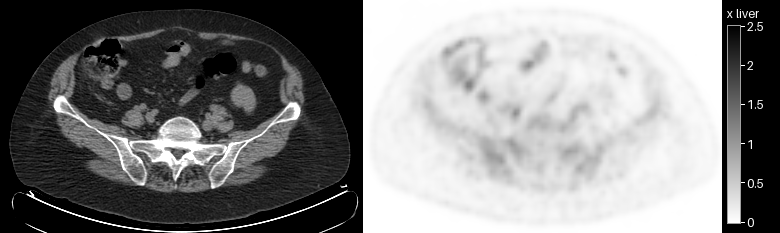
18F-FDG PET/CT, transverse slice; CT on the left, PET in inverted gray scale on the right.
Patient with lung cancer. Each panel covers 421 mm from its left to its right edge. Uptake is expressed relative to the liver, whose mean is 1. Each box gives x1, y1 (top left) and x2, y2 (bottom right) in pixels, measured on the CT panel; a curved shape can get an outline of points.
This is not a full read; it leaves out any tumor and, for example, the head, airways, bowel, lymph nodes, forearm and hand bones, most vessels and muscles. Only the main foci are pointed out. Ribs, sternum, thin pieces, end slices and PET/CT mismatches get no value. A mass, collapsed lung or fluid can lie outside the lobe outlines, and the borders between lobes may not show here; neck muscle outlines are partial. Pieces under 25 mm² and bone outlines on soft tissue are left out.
Pelvis.
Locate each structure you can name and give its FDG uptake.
Anatomy and uptake:
Left iliac artery: x1=206 y1=108 x2=213 y2=114
Right iliac artery: x1=140 y1=104 x2=145 y2=110
Left iliac vein: x1=202 y1=120 x2=211 y2=130
Right iliac vein: x1=145 y1=112 x2=154 y2=123
Left deep back muscles: x1=180 y1=170 x2=206 y2=191; mean uptake 0.3 times the liver's
Right deep back muscles: x1=148 y1=168 x2=171 y2=191; mean uptake 0.3 times the liver's
Left gluteus maximus: x1=231 y1=167 x2=262 y2=182; mean uptake 0.3 times the liver's
Right gluteus maximus: x1=87 y1=160 x2=124 y2=180; mean uptake 0.3 times the liver's
Left gluteus medius: x1=237 y1=121 x2=292 y2=167; mean uptake 0.3 times the liver's
Right gluteus medius: outline 59,115 75,121 108,143 116,151 118,161 115,163 104,159 71,141 57,123; mean uptake 0.4 times the liver's
Left psoas: x1=209 y1=107 x2=231 y2=131; mean uptake 0.3 times the liver's
Left iliacus: outline 265,121 265,125 253,135 237,140 229,139 232,134 253,128
Right psoas: x1=124 y1=108 x2=142 y2=126; mean uptake 0.4 times the liver's
Right iliacus: outline 85,117 118,127 125,133 119,135 102,130 91,124
Left ilium: outline 292,102 298,105 298,116 277,124 248,142 238,152 232,171 224,181 211,187 209,173 224,156 228,146 262,132; mean uptake 0.6 times the liver's
Right ilium: outline 59,96 63,96 73,110 93,126 127,140 131,152 140,159 145,169 143,184 136,183 123,169 117,149 107,138 80,120 55,109 54,102; mean uptake 0.7 times the liver's
Sacrum: x1=129 y1=135 x2=226 y2=178; mean uptake 0.7 times the liver's
Vertebra: x1=160 y1=117 x2=200 y2=137